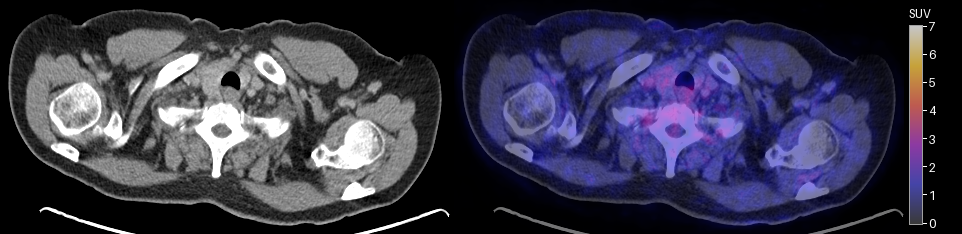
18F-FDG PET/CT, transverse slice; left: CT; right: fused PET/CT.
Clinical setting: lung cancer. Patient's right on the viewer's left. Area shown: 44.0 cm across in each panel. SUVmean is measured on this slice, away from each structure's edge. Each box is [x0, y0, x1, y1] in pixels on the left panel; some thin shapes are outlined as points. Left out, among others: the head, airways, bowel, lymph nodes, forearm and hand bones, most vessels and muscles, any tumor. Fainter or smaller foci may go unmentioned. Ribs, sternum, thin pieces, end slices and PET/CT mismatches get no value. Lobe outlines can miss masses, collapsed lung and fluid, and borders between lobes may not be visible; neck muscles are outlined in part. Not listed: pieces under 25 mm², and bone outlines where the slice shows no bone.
Level of the thoracic inlet.
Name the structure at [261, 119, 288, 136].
Left rib.
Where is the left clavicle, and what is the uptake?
At [254, 53, 285, 85]; SUVmean 1.3.
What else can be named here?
Left thyroid lobe: [238, 69, 250, 88] and [221, 62, 233, 78]
Right rib: [159, 108, 187, 125]
Right clavicle: [154, 53, 198, 89] and [113, 133, 128, 146]; SUVmean 0.9
Right humerus: [50, 83, 100, 135]; SUVmean 0.8
Right thyroid lobe: [202, 63, 220, 96]; SUVmean 2.1
Left scapula: [312, 144, 359, 168] and [342, 182, 373, 199]; SUVmean 1.1
Left deep back muscles: [225, 145, 253, 172]; SUVmean 1.5
Left humerus: [343, 120, 383, 166]; SUVmean 0.7
Vertebra: outline 219,103 230,105 237,111 240,127 250,136 224,151 218,166 220,175 213,176 210,145 194,126 204,121 211,106; SUVmean 2.0
Right scapula: [87, 113, 123, 143] and [52, 143, 78, 161]; SUVmean 1.0
Right deep back muscles: [182, 139, 210, 167]; SUVmean 1.3